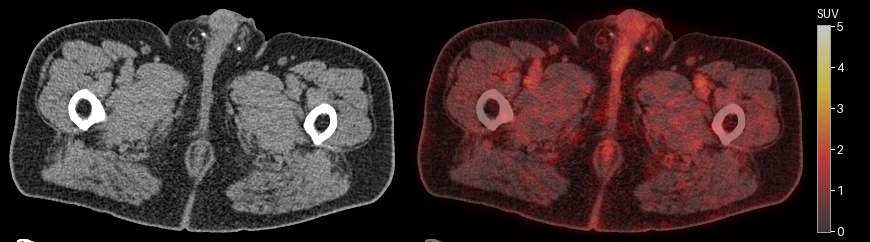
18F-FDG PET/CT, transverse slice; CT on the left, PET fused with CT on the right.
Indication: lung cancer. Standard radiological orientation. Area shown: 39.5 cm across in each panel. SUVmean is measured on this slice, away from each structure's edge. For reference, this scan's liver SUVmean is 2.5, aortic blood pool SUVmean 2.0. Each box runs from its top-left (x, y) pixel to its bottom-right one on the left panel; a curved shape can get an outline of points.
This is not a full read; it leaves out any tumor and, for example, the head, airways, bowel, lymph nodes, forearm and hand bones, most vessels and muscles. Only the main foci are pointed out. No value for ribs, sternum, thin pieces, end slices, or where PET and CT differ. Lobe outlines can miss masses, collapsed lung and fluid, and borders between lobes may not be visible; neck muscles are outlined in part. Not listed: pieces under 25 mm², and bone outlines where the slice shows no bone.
Upper thighs.
Anatomy and uptake:
Left gluteus maximus: (231, 153) to (344, 211); mean SUV 0.7
Right gluteus maximus: (52, 144) to (156, 200); mean SUV 0.6
Left femur: (304, 103) to (336, 144); mean SUV 0.9
Right femur: (68, 89) to (106, 129); mean SUV 0.7